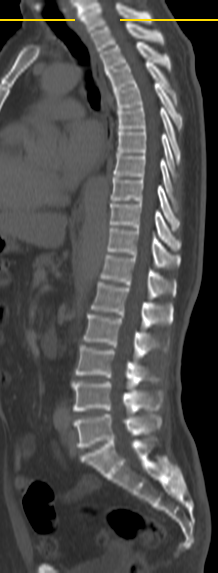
Sagittal CT along the spine; the yellow line, broken over the vertebra, marks the level of the next picture.
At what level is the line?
The line runs through the body of T1.
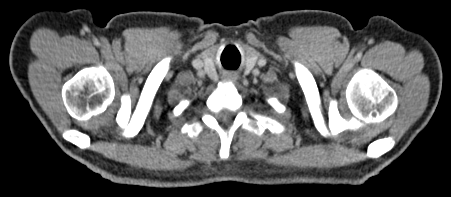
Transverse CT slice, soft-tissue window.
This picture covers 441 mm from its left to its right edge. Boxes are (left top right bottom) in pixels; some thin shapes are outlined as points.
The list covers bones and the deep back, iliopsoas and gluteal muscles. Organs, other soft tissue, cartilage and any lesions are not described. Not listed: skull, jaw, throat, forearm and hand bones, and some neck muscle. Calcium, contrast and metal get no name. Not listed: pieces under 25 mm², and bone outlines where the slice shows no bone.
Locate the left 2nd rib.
At (257 117 281 132).
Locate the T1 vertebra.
At (207 83 241 110) and outline 202,117 215,120 224,131 229,131 235,124 235,120 240,120 240,124 232,133 227,156 221,156 222,142 218,131 208,125.
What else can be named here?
Left scapula: (328 100 365 136) and (368 137 393 156)
Right scapula: (116 95 131 128) and (63 129 89 147)
Part of T2: (236 113 263 135) and (188 123 201 136) and (204 116 214 119)
Right clavicle: outline 165,59 168,59 166,71 141,127 134,135 122,137 119,131 129,122 150,74
Left deep back muscles: (233 131 260 156)
Right 1st rib: (175 102 189 115)
Right humerus: (62 67 113 120)
Left clavicle: outline 296,64 311,75 322,115 332,136 324,136 315,126
Right 2nd rib: (182 125 187 130)
Right deep back muscles: (193 130 218 155)
Left 1st rib: (267 99 284 112)
Left humerus: (346 69 397 123)